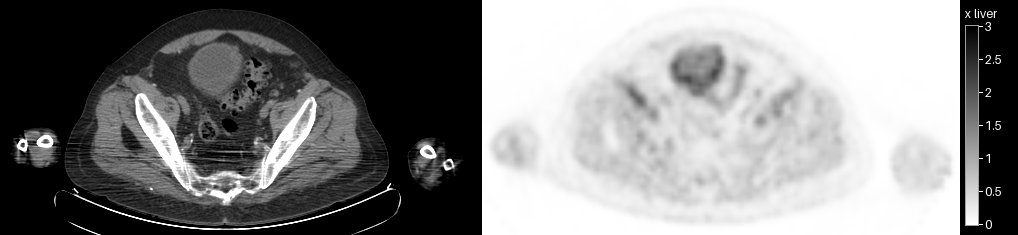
[18F]FDG PET/CT, axial slice; left: CT; right: PET, darker meaning more uptake.
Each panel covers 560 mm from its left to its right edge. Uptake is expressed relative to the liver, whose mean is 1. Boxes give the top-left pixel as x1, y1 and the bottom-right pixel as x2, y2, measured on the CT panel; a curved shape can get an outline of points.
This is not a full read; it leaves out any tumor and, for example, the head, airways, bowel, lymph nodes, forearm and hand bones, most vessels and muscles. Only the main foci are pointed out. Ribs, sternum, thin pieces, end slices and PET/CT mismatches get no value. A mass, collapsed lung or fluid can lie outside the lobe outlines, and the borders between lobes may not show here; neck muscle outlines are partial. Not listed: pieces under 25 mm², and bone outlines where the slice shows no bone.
The slice passes through the pelvis.
| Structure | Location | Uptake |
|---|---|---|
| urinary bladder | x1=190 y1=44 x2=240 y2=91 | peak uptake 2.2 times the liver's mean |
| left iliac artery | x1=267 y1=100 x2=274 y2=105 | - |
| right iliac artery | x1=176 y1=95 x2=184 y2=103 | - |
| left iliac vein | x1=260 y1=105 x2=268 y2=118 | - |
| right iliac vein | x1=181 y1=101 x2=189 y2=113 | - |
| left deep back muscles | x1=238 y1=194 x2=251 y2=203 | - |
| right deep back muscles | x1=202 y1=196 x2=218 y2=203 | - |
| left gluteus maximus | outline 342,161 349,161 349,167 330,178 291,189 274,198 264,197 271,188 298,170 | mean uptake 0.6 times the liver's |
| right gluteus maximus | outline 97,148 108,156 155,169 181,186 193,199 187,201 157,193 105,171 97,163 | mean uptake 0.6 times the liver's |
| left gluteus medius | x1=295 y1=99 x2=356 y2=164 | mean uptake 0.6 times the liver's |
| right gluteus medius | x1=96 y1=96 x2=132 y2=157 | mean uptake 0.6 times the liver's |
| left gluteus minimus | outline 326,97 334,100 328,123 315,140 301,148 302,142 317,121 320,103 | mean uptake 0.4 times the liver's |
| right gluteus minimus | outline 121,93 128,95 133,117 152,144 153,152 141,145 125,125 119,106 | mean uptake 0.5 times the liver's |
| left iliopsoas | outline 310,81 316,81 319,89 304,100 281,129 275,129 269,118 270,107 291,98 | mean uptake 0.9 times the liver's |
| right iliopsoas | outline 135,79 150,84 163,95 175,100 178,112 171,125 165,122 144,94 130,86 130,82 | mean uptake 1.2 times the liver's |
| left ilium | outline 311,97 315,101 314,119 307,135 269,185 263,188 263,165 268,154 286,126 | mean uptake 0.6 times the liver's |
| right ilium | outline 138,94 145,96 171,132 188,174 188,179 183,184 143,130 136,113 135,98 | mean uptake 0.8 times the liver's |
| sacrum | x1=185 y1=162 x2=263 y2=202 | mean uptake 0.6 times the liver's |
On PET there is increased uptake at x1=202 y1=77 x2=208 y2=81 and x1=230 y1=70 x2=235 y2=77, in or next to the urinary bladder (brightest of these: peak uptake 2.2 times the liver's mean).